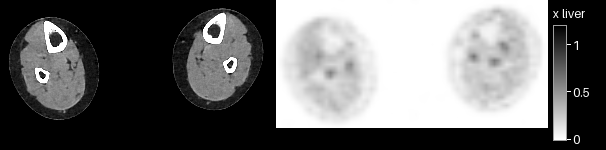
18F-FDG PET/CT, axial view; left: CT; right: PET, darker meaning more uptake.
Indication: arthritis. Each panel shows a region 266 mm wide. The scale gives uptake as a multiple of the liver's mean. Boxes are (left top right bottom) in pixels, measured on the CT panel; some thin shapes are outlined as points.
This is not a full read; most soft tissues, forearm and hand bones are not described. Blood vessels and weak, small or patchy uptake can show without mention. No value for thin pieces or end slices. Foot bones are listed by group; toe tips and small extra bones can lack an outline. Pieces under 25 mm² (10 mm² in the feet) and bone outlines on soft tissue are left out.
Lower legs.
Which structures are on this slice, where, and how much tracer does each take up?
| Structure | Location | Uptake |
|---|---|---|
| left fibula | (223 57 236 73) | - |
| right fibula | (34 66 49 82) | - |
| left tibia | (203 11 227 44) | about 0.1 x liver |
| right tibia | (44 20 67 53) | about 0.1 x liver |